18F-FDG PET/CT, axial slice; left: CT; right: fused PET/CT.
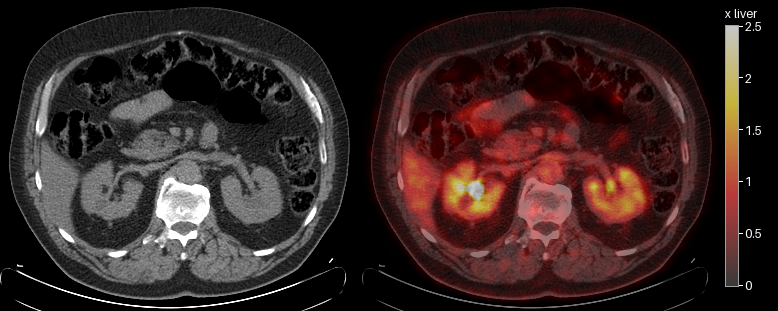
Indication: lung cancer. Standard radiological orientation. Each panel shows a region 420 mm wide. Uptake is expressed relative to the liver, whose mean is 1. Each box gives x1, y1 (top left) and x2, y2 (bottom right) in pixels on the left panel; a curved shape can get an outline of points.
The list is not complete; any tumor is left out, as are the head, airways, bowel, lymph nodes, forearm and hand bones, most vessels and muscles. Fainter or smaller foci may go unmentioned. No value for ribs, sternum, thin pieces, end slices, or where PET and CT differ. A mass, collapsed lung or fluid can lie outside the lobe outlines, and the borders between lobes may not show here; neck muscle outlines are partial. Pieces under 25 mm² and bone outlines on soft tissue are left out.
Abdomen.
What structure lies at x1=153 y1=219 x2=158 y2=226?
Right psoas.
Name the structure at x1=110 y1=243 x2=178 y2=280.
Right deep back muscles, mean uptake 0.3 times the liver's.
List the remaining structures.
Left ribs: x1=321 y1=147 x2=325 y2=160 and x1=306 y1=208 x2=315 y2=222 and x1=256 y1=246 x2=277 y2=254
Aorta: x1=176 y1=160 x2=199 y2=182; mean uptake 0.9 times the liver's
Pancreas: x1=140 y1=129 x2=179 y2=159; mean uptake 0.7 times the liver's
Right kidney: x1=81 y1=163 x2=142 y2=219; mean uptake 1.4 times the liver's
Vertebrae (parts of two levels): x1=176 y1=183 x2=197 y2=191 and x1=159 y1=198 x2=204 y2=227 and x1=155 y1=230 x2=196 y2=246
Left kidney: x1=220 y1=166 x2=280 y2=223; mean uptake 1.2 times the liver's
Left psoas: x1=208 y1=218 x2=212 y2=224
Inferior vena cava: x1=147 y1=163 x2=162 y2=169
Left deep back muscles: x1=189 y1=240 x2=252 y2=279; mean uptake 0.3 times the liver's
Liver: x1=40 y1=139 x2=79 y2=232; mean uptake on this slice 1.0 times the whole liver's mean
Right ribs: x1=35 y1=173 x2=40 y2=188 and x1=60 y1=230 x2=72 y2=242 and x1=109 y1=251 x2=126 y2=256
On PET there is increased uptake at x1=93 y1=181 x2=121 y2=204, in or next to the right kidney (peak over 2.5 x liver, where the scale ends).